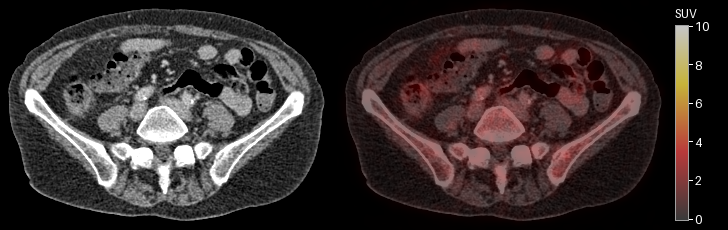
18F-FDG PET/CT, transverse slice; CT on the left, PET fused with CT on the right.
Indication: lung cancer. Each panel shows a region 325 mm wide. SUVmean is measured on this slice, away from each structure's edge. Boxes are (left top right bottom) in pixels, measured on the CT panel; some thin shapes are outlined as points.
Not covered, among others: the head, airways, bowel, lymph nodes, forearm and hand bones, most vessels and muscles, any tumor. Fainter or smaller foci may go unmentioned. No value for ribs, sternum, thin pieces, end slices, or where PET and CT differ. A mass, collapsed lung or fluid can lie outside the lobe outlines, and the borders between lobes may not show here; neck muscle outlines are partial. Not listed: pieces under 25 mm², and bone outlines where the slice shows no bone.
Level of the iliac crests.
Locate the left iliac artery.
At (182 92 194 106).
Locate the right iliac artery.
At (134 87 153 101).
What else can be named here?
Left iliac vein: (162 98 193 121); SUVmean 1.3
Left ilium: outline 293,91 300,91 304,97 300,113 256,142 238,158 226,182 216,185 210,176 216,154 274,117; SUVmean 1.5
Left deep back muscles: (171 172 210 203); SUVmean 0.5
Right iliac vein: (129 102 144 120)
Right gluteus medius: outline 43,124 64,136 84,156 90,166 90,172 85,171 48,134
Sacrum: (110 143 151 163) and (176 143 212 160) and (158 164 169 182); SUVmean 1.5
Right deep back muscles: (117 170 158 205); SUVmean 0.6
Right psoas: (99 106 127 131); SUVmean 0.8
Left gluteus medius: outline 283,124 287,128 273,145 247,165 237,169 240,159 252,147; SUVmean 0.5
Right ilium: outline 31,88 36,89 61,123 103,147 116,167 116,179 111,186 100,185 94,167 77,147 26,107 24,92; SUVmean 1.2
Left psoas: (203 104 231 131); SUVmean 0.7
Vertebra: (137 106 186 140) and (176 160 188 166) and (140 161 149 166); SUVmean 1.7